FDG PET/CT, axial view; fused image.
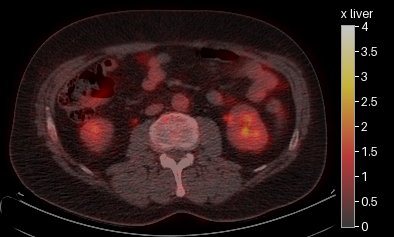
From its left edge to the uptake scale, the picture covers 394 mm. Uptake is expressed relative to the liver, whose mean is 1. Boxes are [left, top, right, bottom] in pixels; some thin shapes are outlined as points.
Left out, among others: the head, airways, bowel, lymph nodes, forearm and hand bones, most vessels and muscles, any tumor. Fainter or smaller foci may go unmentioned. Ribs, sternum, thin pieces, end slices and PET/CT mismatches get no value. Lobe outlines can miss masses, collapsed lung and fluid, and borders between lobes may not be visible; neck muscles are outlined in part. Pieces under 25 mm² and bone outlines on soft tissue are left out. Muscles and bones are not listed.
Abdomen.
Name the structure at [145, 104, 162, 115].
Inferior vena cava.
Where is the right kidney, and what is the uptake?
At [80, 118, 114, 150]; mean uptake 1.1 times the liver's.
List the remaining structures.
Left kidney: [226, 104, 267, 149]; mean uptake 1.2 times the liver's
Aorta: [171, 94, 188, 111]; mean uptake 0.8 times the liver's
On PET there is increased uptake at [243, 127, 248, 133], in or next to the left kidney (peak uptake 2.4 times the liver's mean).